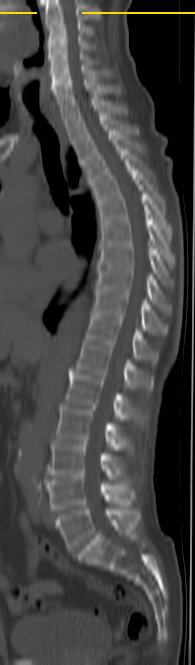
The yellow line on this side view shows where the following axial slice lies.
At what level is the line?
The line crosses the C2 vertebral body.
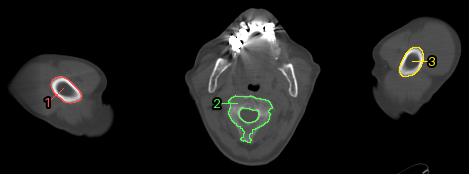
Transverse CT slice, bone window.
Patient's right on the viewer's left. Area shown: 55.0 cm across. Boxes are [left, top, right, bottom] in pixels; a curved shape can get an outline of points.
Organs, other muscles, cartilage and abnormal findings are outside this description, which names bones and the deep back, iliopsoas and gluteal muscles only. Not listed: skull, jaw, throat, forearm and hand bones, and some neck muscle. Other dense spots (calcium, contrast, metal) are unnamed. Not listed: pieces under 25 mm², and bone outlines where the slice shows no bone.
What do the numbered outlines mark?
1: right humerus
2: C2
3: left humerus